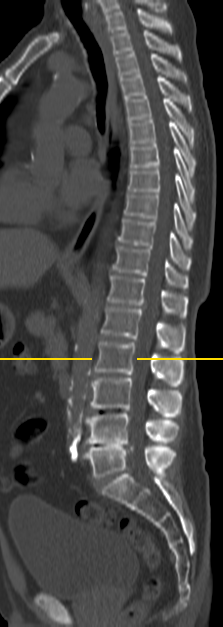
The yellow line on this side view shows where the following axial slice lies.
The slice is at L2.
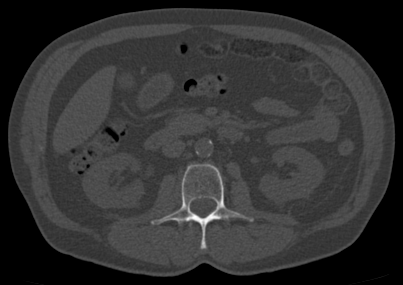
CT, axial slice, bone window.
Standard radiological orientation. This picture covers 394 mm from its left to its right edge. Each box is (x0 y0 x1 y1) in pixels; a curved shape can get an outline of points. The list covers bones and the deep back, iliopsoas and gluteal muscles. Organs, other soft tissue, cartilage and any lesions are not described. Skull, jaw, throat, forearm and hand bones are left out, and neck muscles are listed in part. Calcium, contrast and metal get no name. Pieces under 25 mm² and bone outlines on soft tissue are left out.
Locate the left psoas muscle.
At (228 165 249 209).
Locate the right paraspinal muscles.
At (113 225 198 263).
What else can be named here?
L2: outline 198,163 217,168 223,185 224,207 252,217 252,221 240,216 210,219 204,227 204,247 201,247 202,227 195,219 183,223 175,219 152,223 152,220 172,214 182,206 185,170
Right psoas muscle: (156 176 174 210)
Left paraspinal muscles: (210 220 289 259)